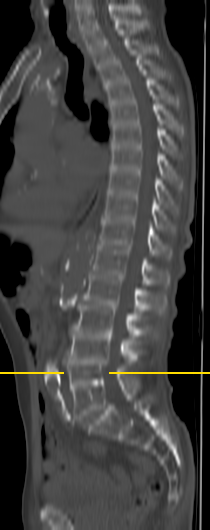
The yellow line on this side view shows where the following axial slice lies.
The line crosses the L4 vertebral body.
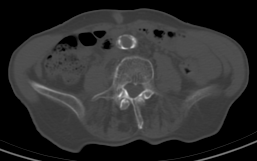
Transverse CT slice, bone window.
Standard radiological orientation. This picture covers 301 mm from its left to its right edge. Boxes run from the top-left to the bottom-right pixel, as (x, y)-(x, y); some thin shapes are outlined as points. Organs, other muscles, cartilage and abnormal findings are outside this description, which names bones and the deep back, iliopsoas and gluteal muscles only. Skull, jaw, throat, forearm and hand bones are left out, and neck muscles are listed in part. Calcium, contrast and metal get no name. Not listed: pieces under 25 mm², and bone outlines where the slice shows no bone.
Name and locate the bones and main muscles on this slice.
On this slice:
- Part of L3: (120, 99)-(128, 109) and (137, 99)-(142, 104)
- L4 vertebra: outline (133, 56) (150, 62) (153, 69) (151, 85) (158, 93) (137, 100) (142, 119) (140, 128) (129, 100) (121, 97) (113, 103) (112, 98) (92, 98) (112, 85) (116, 67) (121, 60)
- Left ilium: (186, 87)-(212, 105)
- Right ilium: outline (32, 82) (74, 96) (84, 109) (83, 116) (79, 118) (66, 104) (35, 90)
- Left deep back muscles: (144, 104)-(183, 136)
- Right deep back muscles: (86, 107)-(134, 139)
- Left psoas: (155, 55)-(179, 90)
- Right psoas: (84, 65)-(105, 93)